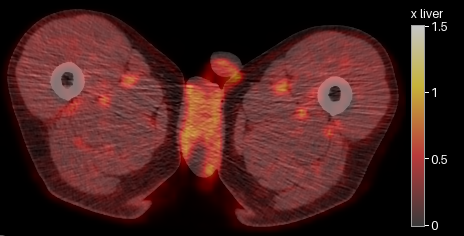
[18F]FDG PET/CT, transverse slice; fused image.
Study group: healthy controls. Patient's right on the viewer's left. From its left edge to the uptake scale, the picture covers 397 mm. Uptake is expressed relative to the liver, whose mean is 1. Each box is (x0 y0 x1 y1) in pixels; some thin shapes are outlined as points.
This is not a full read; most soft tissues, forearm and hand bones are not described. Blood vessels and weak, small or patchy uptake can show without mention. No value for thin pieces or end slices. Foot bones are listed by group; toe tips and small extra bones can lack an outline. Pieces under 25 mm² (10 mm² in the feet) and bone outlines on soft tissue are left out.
Thighs.
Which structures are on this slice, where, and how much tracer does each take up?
[{"structure": "left gluteus maximus", "location": "(313 181 324 190)"}, {"structure": "right gluteus maximus", "location": "outline 57,134 64,136 66,146 76,159 94,173 109,179 112,184 109,189 90,189 71,180 60,164", "uptake": "about 0.3 x liver"}, {"structure": "left femur", "location": "(317 76 351 115)", "uptake": "about 0.1 x liver"}, {"structure": "right femur", "location": "(50 62 84 100)", "uptake": "about 0.1 x liver"}]